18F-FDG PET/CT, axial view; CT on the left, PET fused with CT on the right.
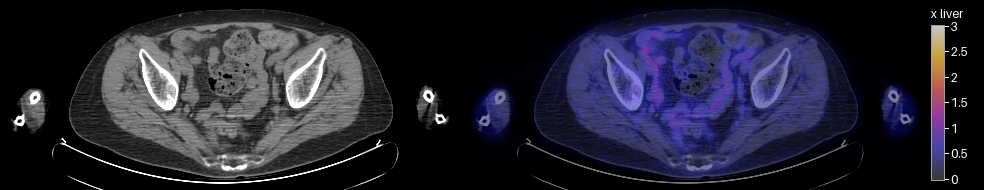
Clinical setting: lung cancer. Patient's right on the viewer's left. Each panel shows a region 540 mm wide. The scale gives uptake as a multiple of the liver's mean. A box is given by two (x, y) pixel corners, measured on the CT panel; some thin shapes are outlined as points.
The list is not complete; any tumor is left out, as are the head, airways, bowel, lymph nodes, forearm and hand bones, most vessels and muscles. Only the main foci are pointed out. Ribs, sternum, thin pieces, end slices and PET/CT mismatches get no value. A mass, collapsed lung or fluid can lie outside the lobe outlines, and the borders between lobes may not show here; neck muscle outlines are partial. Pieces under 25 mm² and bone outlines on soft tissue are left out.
The slice passes through the pelvis.
On this slice:
- Left external iliac artery: (279, 53)-(286, 62)
- Right external iliac artery: (174, 51)-(186, 65)
- Left external iliac vein: (275, 62)-(282, 73)
- Right external iliac vein: (181, 64)-(186, 74)
- Left gluteus maximus: outline (349, 104) (354, 104) (356, 110) (355, 117) (349, 124) (313, 137) (278, 157) (271, 156) (275, 147) (300, 127) (329, 116); about 0.3 x liver
- Right gluteus maximus: outline (109, 102) (191, 146) (199, 153) (200, 161) (124, 129) (113, 119); about 0.3 x liver
- Left gluteus medius: outline (345, 48) (352, 51) (358, 68) (360, 89) (357, 97) (334, 112) (306, 120) (305, 116) (340, 78) (340, 57); about 0.3 x liver
- Right gluteus medius: outline (116, 50) (122, 53) (122, 75) (125, 82) (143, 105) (159, 118) (159, 123) (135, 110) (109, 101) (105, 95) (105, 72) (108, 61); about 0.4 x liver
- Left gluteus minimus: outline (336, 50) (340, 50) (340, 56) (335, 75) (321, 97) (312, 102) (326, 73) (329, 56); about 0.3 x liver
- Right gluteus minimus: outline (127, 48) (132, 49) (135, 54) (137, 72) (153, 103) (138, 92) (127, 75); about 0.4 x liver
- Left iliopsoas muscle: outline (323, 37) (329, 40) (326, 45) (318, 48) (289, 75) (284, 73) (284, 64) (290, 56); about 0.3 x liver
- Right iliopsoas muscle: outline (141, 38) (151, 41) (178, 63) (180, 71) (177, 77) (171, 76) (139, 46) (137, 41); about 0.5 x liver
- Left iliac bone: (286, 48)-(326, 107); about 0.4 x liver
- Right iliac bone: (139, 49)-(177, 109); about 0.5 x liver
- Coccyx or lowest sacrum: (204, 155)-(263, 169); about 0.2 x liver